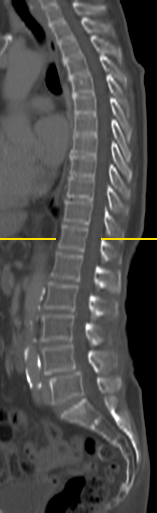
The yellow line on this side view shows where the following axial slice lies.
The slice is at T12.
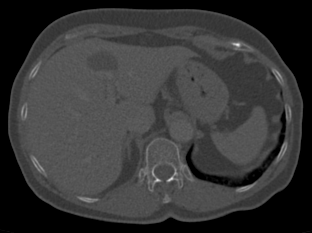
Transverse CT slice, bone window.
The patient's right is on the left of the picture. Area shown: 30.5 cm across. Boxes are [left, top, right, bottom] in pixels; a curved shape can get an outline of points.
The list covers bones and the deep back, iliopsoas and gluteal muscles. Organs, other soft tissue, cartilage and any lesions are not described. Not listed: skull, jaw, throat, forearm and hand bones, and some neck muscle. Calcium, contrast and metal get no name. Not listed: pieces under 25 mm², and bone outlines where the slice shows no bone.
[{"structure": "part of T11", "location": "[162, 193, 169, 202]"}, {"structure": "T12 vertebra", "location": "[145, 138, 181, 191]"}, {"structure": "left 7th rib", "location": "[236, 43, 252, 51]"}, {"structure": "left 8th rib", "location": "[272, 69, 283, 85]"}, {"structure": "left 9th rib", "location": "[286, 106, 291, 122]"}, {"structure": "left 10th rib", "location": "[276, 143, 286, 162]"}, {"structure": "left 11th rib", "location": "[236, 183, 255, 191]"}, {"structure": "left 12th rib", "location": "[183, 166, 194, 180]"}, {"structure": "right 8th rib", "location": "[28, 63, 40, 79]"}, {"structure": "right 9th rib", "location": "[21, 104, 26, 120]"}, {"structure": "right 10th rib", "location": "[32, 156, 46, 175]"}, {"structure": "right 11th rib", "location": "[78, 197, 97, 202]"}, {"structure": "right 12th rib", "location": "[139, 169, 144, 180]"}, {"structure": "left deep back muscles", "location": "[173, 184, 229, 208]"}, {"structure": "right deep back muscles", "location": "[105, 187, 161, 212]"}]